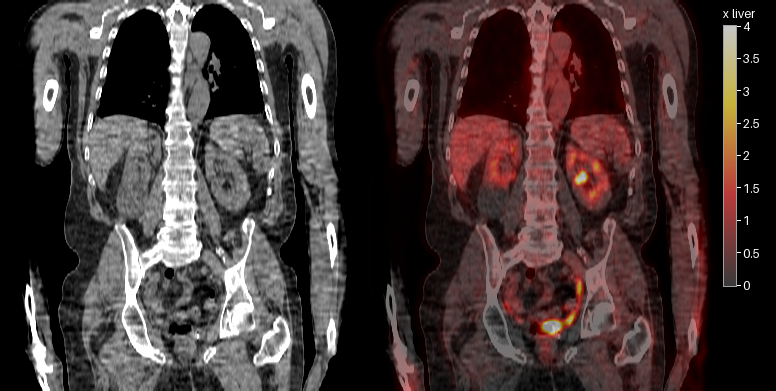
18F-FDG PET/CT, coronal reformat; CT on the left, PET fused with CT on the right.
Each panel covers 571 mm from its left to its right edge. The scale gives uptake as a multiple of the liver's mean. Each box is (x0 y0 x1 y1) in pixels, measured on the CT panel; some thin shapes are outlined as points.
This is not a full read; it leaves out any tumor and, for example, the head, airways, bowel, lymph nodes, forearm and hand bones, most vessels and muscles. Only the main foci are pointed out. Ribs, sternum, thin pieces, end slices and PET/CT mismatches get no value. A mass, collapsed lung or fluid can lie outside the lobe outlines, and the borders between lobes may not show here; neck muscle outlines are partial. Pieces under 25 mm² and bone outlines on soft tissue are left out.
The plane lies in the back part of the trunk.
The left kidney is at (205 144 249 209), mean uptake 1.2 times the liver's. Right kidney (119 131 160 199): mean uptake 1.0 times the liver's. Liver, (90 116 146 190), here 1.1 times the whole liver's mean. Left lower lobe, (207 69 259 118), mean uptake 0.4 times the liver's. The right lower lobe is at (98 56 169 127), mean uptake 0.3 times the liver's. Left upper lobe, (194 6 262 102), mean uptake 0.3 times the liver's. The right upper lobe is at (105 9 169 90), mean uptake 0.2 times the liver's. The spleen is at (210 116 269 174), mean uptake 0.8 times the liver's. The aorta is at (187 78 210 121) and (190 31 210 65), mean uptake 0.8 times the liver's. The left iliac artery is at (218 250 226 259). The left iliac vein is at (203 250 223 274), mean uptake 0.6 times the liver's. Pulmonary artery at (214 59 218 68). Left deep back muscles at (181 0 194 2). Right deep back muscles: (156 0 173 8). The right gluteus maximus is at (83 282 99 337) and (96 363 107 390), mean uptake 0.2 times the liver's. The left gluteus medius is at (252 228 283 312), mean uptake 0.4 times the liver's. Right gluteus medius, (97 231 121 293), mean uptake 0.2 times the liver's. Left gluteus minimus, (244 266 267 315), mean uptake 0.5 times the liver's. Left psoas (197 172 218 240): mean uptake 0.2 times the liver's. The left iliacus is at (228 238 246 265). Right psoas (141 169 161 234): mean uptake 0.2 times the liver's. Left ilium and acetabulum (219 219 254 337): mean uptake 0.3 times the liver's. Left inferior pubic (ischiopubic) ramus and ischium: (203 347 215 362). Right hip bone, outline 115,225 124,225 127,228 128,234 131,235 137,250 141,277 134,296 139,312 145,322 145,331 150,346 153,350 159,350 160,353 163,353 164,362 155,362 154,359 149,359 148,356 142,356 142,353 138,352 129,340 122,324 121,316 126,302 126,266 121,238 117,234, mean uptake 0.2 times the liver's. Sacrum (139 244 199 271): mean uptake 0.5 times the liver's. The left femur is at (254 319 289 365) and (232 307 255 331), mean uptake 0.2 times the liver's. Left humerus, (301 75 316 118), mean uptake 0.2 times the liver's. Right humerus (43 78 57 112): mean uptake 0.2 times the liver's. Left scapula at outline 243,0 248,0 249,3 256,3 257,6 260,6 264,18 273,19 272,27 263,27 263,16 260,9 253,8 252,5 247,5 247,3 243,2. Right scapula at outline 124,0 128,0 128,2 125,2 122,8 115,8 114,12 108,12 107,15 104,16 100,37 94,40 94,38 91,37 91,28 100,27 105,9 120,6. The vertebrae (parts of 15 levels) are at (170 0 186 12) and (166 9 188 27) and (170 28 187 43) and (170 44 186 55) and (175 56 181 58) and (173 69 178 71) and (174 78 177 80) and (173 81 180 93) and (169 94 183 108) and (168 109 188 124) and (165 128 190 143) and (166 144 193 162) and (162 166 194 184) and (165 188 195 205) and (163 206 194 224) and (157 225 197 246), mean uptake 0.7 times the liver's. Right ribs: (147 6 164 15) and (117 9 134 21) and (167 25 169 30) and (108 28 115 40) and (102 47 109 58) and (100 66 106 77) and (96 88 100 99) and (88 113 92 130) and (85 147 88 159) and (89 175 93 184). Left ribs: (217 0 232 8) and (190 6 198 18) and (241 19 251 30) and (252 38 259 49) and (257 59 263 71) and (260 81 267 93) and (265 106 271 121) and (274 141 278 155) and (269 169 273 177).
Increased uptake in or close to the left kidney lies at (214 172 226 184), (229 191 232 196) and (233 163 237 171); highest among them: peak above 4 times the liver's mean, the top of the scale.
There is also increased uptake at (216 282 219 296) (peak uptake 3.3 times the liver's mean), outside the named organs. Uptake is also increased at (179 313 213 334) (peak above 4 times the liver's mean, the top of the scale).